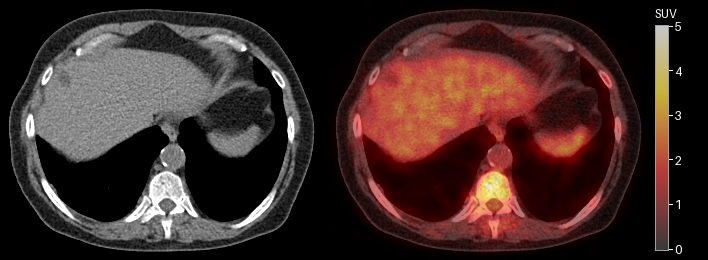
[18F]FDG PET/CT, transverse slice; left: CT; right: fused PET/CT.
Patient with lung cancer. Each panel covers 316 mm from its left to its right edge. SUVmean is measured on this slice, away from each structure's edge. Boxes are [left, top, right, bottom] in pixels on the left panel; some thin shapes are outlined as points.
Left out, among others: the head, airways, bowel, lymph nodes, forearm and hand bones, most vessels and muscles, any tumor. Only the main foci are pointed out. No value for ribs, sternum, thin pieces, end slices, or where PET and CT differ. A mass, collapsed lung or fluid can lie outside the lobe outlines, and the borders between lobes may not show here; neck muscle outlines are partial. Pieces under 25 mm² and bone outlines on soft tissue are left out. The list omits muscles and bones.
Lower chest and upper abdomen.
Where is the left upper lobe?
At [255, 59, 277, 86].
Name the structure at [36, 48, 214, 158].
Liver, SUVmean 2.2.
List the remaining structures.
Aorta: [160, 144, 185, 169]; SUVmean 1.4, below the liver
Spleen: [209, 125, 259, 155]; SUVmean 2.1, similar to the liver
Inferior vena cava: [127, 121, 148, 134]
Right lower lobe: [36, 127, 168, 220]; SUVmean 0.5, well below the liver
Left lower lobe: [178, 85, 286, 220]; SUVmean 0.5, well below the liver